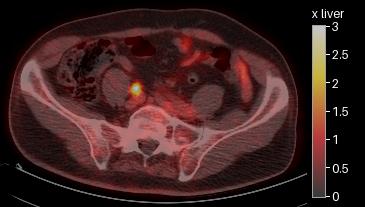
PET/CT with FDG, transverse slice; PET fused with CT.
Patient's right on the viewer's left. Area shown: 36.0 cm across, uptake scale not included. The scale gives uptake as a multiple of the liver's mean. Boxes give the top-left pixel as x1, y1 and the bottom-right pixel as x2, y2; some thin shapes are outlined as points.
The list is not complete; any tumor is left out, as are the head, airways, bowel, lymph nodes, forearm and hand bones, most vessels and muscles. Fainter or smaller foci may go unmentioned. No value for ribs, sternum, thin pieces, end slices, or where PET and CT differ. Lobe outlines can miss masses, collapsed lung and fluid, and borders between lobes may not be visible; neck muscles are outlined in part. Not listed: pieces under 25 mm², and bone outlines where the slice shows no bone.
The slice passes through the pelvis.
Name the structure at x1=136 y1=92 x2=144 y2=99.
Right iliac artery.
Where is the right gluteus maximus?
At x1=67 y1=145 x2=89 y2=163.
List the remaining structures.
Sacrum: outline 99,121 113,126 115,123 121,127 129,126 131,131 146,137 135,140 140,152 148,156 145,165 144,156 140,152 125,151 122,146 114,146 108,141 98,128 and x1=150 y1=124 x2=202 y2=155; mean uptake 0.6 times the liver's
Right psoas: x1=102 y1=70 x2=129 y2=104; mean uptake 0.4 times the liver's
Left deep back muscles: x1=149 y1=158 x2=175 y2=177; mean uptake 0.4 times the liver's
Right gluteus medius: outline 28,98 74,126 85,138 87,147 59,136 41,123 31,111; mean uptake 0.3 times the liver's
Right iliacus: outline 59,98 80,105 92,115 84,116 74,112 66,107
Right deep back muscles: x1=112 y1=154 x2=140 y2=171; mean uptake 0.4 times the liver's
Left ilium: outline 269,76 283,82 287,92 285,105 268,120 217,142 203,155 192,176 187,180 180,180 179,163 182,153 203,137 205,128 226,131 249,120 264,102; mean uptake 0.5 times the liver's
Right iliac vein: x1=125 y1=96 x2=140 y2=109
Right ilium: outline 31,61 36,65 38,77 45,88 60,105 79,117 97,121 97,128 108,145 109,155 105,168 98,167 91,155 88,140 75,123 22,89 21,74; mean uptake 0.5 times the liver's
Vertebra: x1=129 y1=106 x2=171 y2=137; mean uptake 0.6 times the liver's
Left psoas: x1=190 y1=86 x2=221 y2=116; mean uptake 0.3 times the liver's
Left iliacus: outline 259,102 256,112 242,123 226,128 215,128 211,125 234,111 248,112; mean uptake 0.3 times the liver's
Left gluteus maximus: x1=200 y1=161 x2=229 y2=175
Left iliac vein: x1=154 y1=93 x2=189 y2=116
Left iliac artery: x1=173 y1=96 x2=190 y2=104
Left gluteus medius: outline 278,114 282,115 281,124 264,145 225,160 207,159 225,141 259,127; mean uptake 0.3 times the liver's
Further areas of uptake in the abdomen or pelvis: x1=132 y1=84 x2=139 y2=93; peak over 3 x liver, where the scale ends.